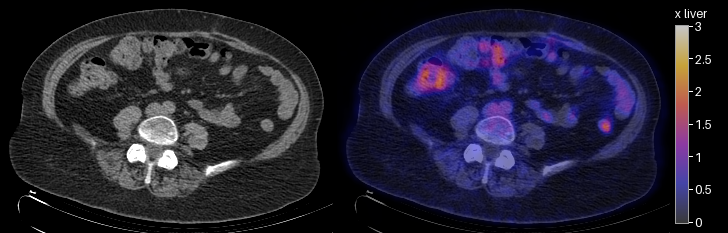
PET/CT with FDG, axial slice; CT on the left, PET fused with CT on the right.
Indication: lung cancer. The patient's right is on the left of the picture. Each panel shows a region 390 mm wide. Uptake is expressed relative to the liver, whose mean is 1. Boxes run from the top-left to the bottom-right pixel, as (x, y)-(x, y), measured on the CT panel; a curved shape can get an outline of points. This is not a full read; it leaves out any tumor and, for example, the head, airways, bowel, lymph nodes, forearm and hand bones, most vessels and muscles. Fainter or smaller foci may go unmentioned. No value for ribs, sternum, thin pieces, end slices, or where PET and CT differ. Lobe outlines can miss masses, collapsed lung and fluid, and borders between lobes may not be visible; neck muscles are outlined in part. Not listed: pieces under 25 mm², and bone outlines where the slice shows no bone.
Level of the iliac crests.
The inferior vena cava is at (149, 103)-(161, 112). The left deep back muscles are at (153, 169)-(200, 197), mean uptake 0.4 times the liver's. The right deep back muscles are at (96, 151)-(143, 187), mean uptake 0.4 times the liver's. Left psoas (185, 123)-(206, 149): mean uptake 0.3 times the liver's. Right psoas (115, 107)-(139, 135): mean uptake 0.5 times the liver's. Left ilium: (206, 161)-(233, 173). Vertebrae (parts of two levels) (138, 116)-(177, 144) and (127, 145)-(144, 159) and (131, 151)-(144, 161) and (163, 151)-(176, 167) and (158, 157)-(171, 168) and (145, 164)-(151, 182): mean uptake 0.7 times the liver's.